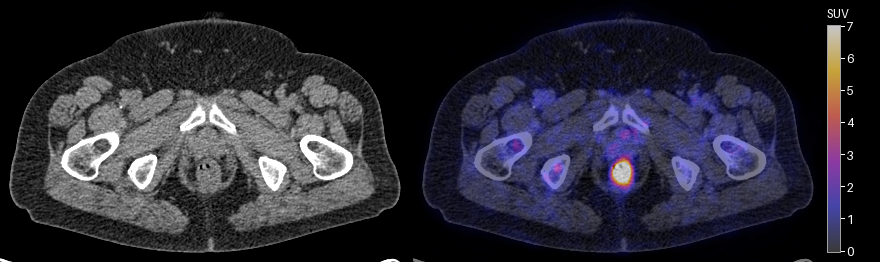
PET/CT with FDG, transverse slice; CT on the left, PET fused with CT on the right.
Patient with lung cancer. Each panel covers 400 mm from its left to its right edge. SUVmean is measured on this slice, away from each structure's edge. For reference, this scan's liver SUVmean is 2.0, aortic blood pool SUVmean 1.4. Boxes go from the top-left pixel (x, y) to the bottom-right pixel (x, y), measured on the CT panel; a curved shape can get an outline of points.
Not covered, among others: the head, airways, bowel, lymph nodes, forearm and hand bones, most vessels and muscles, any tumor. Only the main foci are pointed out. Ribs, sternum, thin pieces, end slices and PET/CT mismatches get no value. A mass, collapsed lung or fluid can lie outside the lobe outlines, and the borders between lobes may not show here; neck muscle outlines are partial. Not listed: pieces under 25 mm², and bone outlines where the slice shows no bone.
Pelvis.
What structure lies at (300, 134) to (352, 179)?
Left femur, SUVmean about 1.0.
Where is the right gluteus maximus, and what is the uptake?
At (51, 177) to (184, 232); SUVmean about 0.5.
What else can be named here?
Right pubic bone: (180, 105) to (204, 133)
Left ischium: (259, 156) to (286, 190); SUVmean about 1.2
Right ischium: (128, 154) to (156, 189); SUVmean about 1.6
Right femur: (62, 130) to (119, 180); SUVmean about 0.9
Right iliopsoas: (89, 104) to (119, 127); SUVmean about 0.6
Left gluteus maximus: (233, 170) to (370, 230); SUVmean about 0.4
Left pubic bone: (210, 104) to (236, 136); SUVmean about 1.3
Left iliopsoas: (300, 114) to (322, 132); SUVmean about 0.8
There is increased uptake at (199, 159) to (218, 185) (peak over SUV 7, where the scale ends).